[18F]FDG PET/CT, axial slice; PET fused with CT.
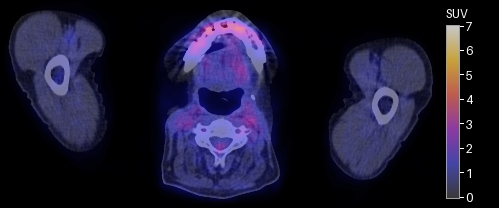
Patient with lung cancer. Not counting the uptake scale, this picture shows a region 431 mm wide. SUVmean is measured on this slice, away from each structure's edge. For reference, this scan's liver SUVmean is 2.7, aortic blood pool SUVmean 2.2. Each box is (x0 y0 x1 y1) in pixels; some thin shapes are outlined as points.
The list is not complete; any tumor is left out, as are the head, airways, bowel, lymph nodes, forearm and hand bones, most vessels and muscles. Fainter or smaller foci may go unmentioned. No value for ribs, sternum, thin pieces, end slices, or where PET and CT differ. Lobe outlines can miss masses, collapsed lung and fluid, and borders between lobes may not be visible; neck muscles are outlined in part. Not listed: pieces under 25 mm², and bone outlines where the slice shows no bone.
Level of the upper cervical spine.
| Structure | Location | Uptake |
|---|---|---|
| left humerus | (372 87 397 125) | SUVmean 0.7 |
| right humerus | (45 55 69 96) | SUVmean 0.9 |
| cervical vertebra | (192 119 250 166) | SUVmean 1.2 |